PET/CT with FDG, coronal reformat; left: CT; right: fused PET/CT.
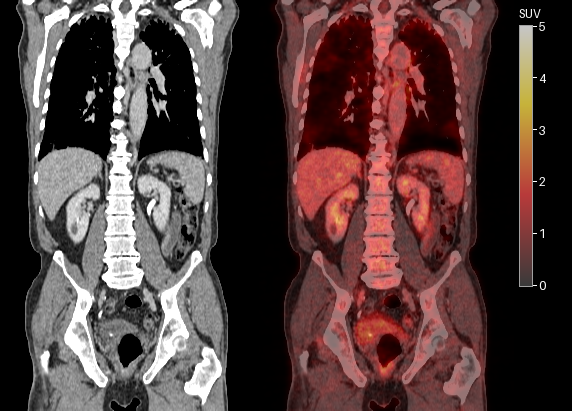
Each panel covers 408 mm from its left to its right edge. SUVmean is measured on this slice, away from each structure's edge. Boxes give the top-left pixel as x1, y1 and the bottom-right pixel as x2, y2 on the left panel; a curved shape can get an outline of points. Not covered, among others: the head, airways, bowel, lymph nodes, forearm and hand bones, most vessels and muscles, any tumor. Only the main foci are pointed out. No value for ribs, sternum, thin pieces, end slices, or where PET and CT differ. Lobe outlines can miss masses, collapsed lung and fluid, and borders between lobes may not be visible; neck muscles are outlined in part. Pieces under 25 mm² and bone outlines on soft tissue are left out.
The plane lies in the back part of the trunk.
Outlined structures:
Right adrenal gland: x1=94 y1=169 x2=102 y2=179
Urinary bladder: x1=100 y1=321 x2=113 y2=339; peak SUV 2.3 in this picture
Left kidney: x1=138 y1=175 x2=170 y2=230; SUVmean 1.9
Right kidney: x1=66 y1=184 x2=99 y2=243; SUVmean 1.8
Liver: x1=38 y1=148 x2=101 y2=219; SUVmean 1.8
Left lower lobe: x1=138 y1=73 x2=201 y2=155 and x1=180 y1=148 x2=184 y2=149; SUVmean 0.5
Right lower lobe: x1=39 y1=62 x2=114 y2=159; SUVmean 0.7
Right middle lobe: x1=51 y1=79 x2=62 y2=93
Left upper lobe: x1=140 y1=21 x2=191 y2=76; SUVmean 0.7
Right upper lobe: x1=53 y1=15 x2=113 y2=78; SUVmean 0.8
Spleen: x1=147 y1=150 x2=204 y2=204; SUVmean 1.5
Aorta: x1=129 y1=81 x2=147 y2=138 and x1=132 y1=45 x2=151 y2=72; SUVmean 1.3
Left iliac vein: x1=145 y1=291 x2=149 y2=297
Portal and splenic vein: x1=168 y1=176 x2=171 y2=179
Pulmonary artery: x1=152 y1=68 x2=163 y2=89; SUVmean 1.5
Right gluteus maximus: x1=32 y1=319 x2=39 y2=335
Left gluteus medius: x1=187 y1=263 x2=220 y2=344; SUVmean 0.6
Right gluteus medius: x1=35 y1=263 x2=67 y2=339; SUVmean 0.6
Left gluteus minimus: outline 180,291 184,291 184,307 198,336 198,342 192,341 183,322 179,309; SUVmean 0.7
Right gluteus minimus: outline 72,298 74,298 74,309 72,310 67,327 60,341 58,341 61,327 65,320 66,310
Left iliopsoas: outline 136,205 156,240 156,247 168,273 170,274 180,266 186,265 182,275 167,286 159,286 156,282 150,281 140,262 140,251 136,245; SUVmean 0.6
Right iliopsoas: x1=64 y1=206 x2=104 y2=288; SUVmean 0.7
Left ilium, acetabulum and ischium: outline 195,250 200,253 200,260 179,285 175,293 177,311 182,324 186,328 187,337 177,342 173,354 165,360 162,367 145,384 143,375 147,368 152,365 157,354 159,336 164,324 164,310 160,299 161,293 185,275 191,262 191,255; SUVmean 0.9
Right ilium, acetabulum and ischium: outline 57,250 62,253 62,260 67,273 80,287 86,289 90,295 90,307 85,315 86,329 90,336 96,365 102,374 107,377 104,386 98,386 84,371 80,358 65,341 68,325 75,312 77,291 73,283 65,275 61,265 53,258 54,251; SUVmean 0.9
Sacrum: x1=105 y1=274 x2=140 y2=288; SUVmean 1.5
Left clavicle: x1=175 y1=0 x2=197 y2=10; SUVmean 0.6
Right clavicle: x1=62 y1=0 x2=69 y2=3
Left femur: x1=185 y1=347 x2=220 y2=402 and x1=174 y1=338 x2=186 y2=350; SUVmean 0.5
Right femur: x1=40 y1=351 x2=48 y2=372
Left humerus: x1=207 y1=0 x2=220 y2=16
Left scapula: x1=181 y1=6 x2=212 y2=48; SUVmean 0.7
Right scapula: outline 64,4 66,4 68,11 66,18 53,23 45,39 44,63 38,86 38,104 35,106 32,98 37,60 43,48 45,37 44,17 46,13 60,9 and x1=23 y1=0 x2=34 y2=3; SUVmean 0.8
Vertebrae (parts of 15 levels): x1=111 y1=0 x2=121 y2=5 and x1=130 y1=0 x2=149 y2=7 and x1=111 y1=6 x2=137 y2=23 and x1=116 y1=24 x2=133 y2=38 and x1=116 y1=38 x2=132 y2=52 and x1=115 y1=51 x2=128 y2=65 and x1=116 y1=86 x2=123 y2=91 and x1=117 y1=94 x2=121 y2=98 and x1=117 y1=133 x2=124 y2=138 and x1=113 y1=141 x2=130 y2=155 and x1=109 y1=156 x2=128 y2=174 and x1=108 y1=175 x2=132 y2=192 and x1=105 y1=197 x2=133 y2=213 and x1=105 y1=216 x2=134 y2=234 and x1=105 y1=236 x2=137 y2=256 and x1=103 y1=257 x2=139 y2=275; SUVmean 1.7
Right ribs: x1=94 y1=4 x2=108 y2=10 and x1=68 y1=13 x2=82 y2=25 and x1=56 y1=41 x2=60 y2=48 and x1=51 y1=58 x2=55 y2=67 and x1=47 y1=73 x2=51 y2=82 and x1=44 y1=90 x2=48 y2=98 and x1=42 y1=103 x2=47 y2=113 and x1=40 y1=120 x2=44 y2=128 and x1=35 y1=143 x2=39 y2=155 and x1=34 y1=171 x2=37 y2=183 and x1=39 y1=206 x2=42 y2=215
Left ribs: x1=140 y1=9 x2=149 y2=14 and x1=174 y1=24 x2=184 y2=35 and x1=189 y1=49 x2=193 y2=57 and x1=192 y1=64 x2=197 y2=72 and x1=195 y1=77 x2=198 y2=85 and x1=197 y1=94 x2=200 y2=102 and x1=197 y1=109 x2=200 y2=119 and x1=201 y1=128 x2=204 y2=136 and x1=204 y1=148 x2=207 y2=160 and x1=207 y1=173 x2=210 y2=183 and x1=205 y1=203 x2=207 y2=211